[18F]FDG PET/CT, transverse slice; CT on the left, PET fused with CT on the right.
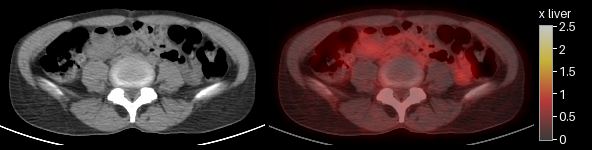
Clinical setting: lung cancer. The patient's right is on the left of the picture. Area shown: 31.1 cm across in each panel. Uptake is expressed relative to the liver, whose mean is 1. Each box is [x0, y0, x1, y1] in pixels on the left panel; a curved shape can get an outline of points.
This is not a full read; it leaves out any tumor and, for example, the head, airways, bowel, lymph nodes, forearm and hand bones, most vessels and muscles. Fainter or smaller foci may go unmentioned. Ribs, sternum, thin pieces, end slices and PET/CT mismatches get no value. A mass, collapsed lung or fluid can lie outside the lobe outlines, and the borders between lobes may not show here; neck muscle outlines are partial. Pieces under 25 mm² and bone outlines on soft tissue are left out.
Lower abdomen, at the iliac crests.
| Structure | Location | Uptake |
|---|---|---|
| left common iliac artery | [148, 54, 156, 63] | - |
| right common iliac artery | [121, 47, 130, 53] | - |
| left common iliac vein | [129, 53, 150, 62] | - |
| left paraspinal muscles | [139, 100, 188, 130] | about 0.3 x liver |
| right paraspinal muscles | [72, 101, 126, 129] | about 0.3 x liver |
| left psoas muscle | [158, 61, 181, 87] | about 0.3 x liver |
| right psoas muscle | [82, 59, 107, 90] | about 0.3 x liver |
| left iliac bone | [197, 84, 219, 98] | - |
| right iliac bone | [48, 83, 60, 92] | - |
| vertebrae (parts of two levels) | [108, 88, 122, 99] and [141, 88, 156, 99] and outline 142,94 147,96 149,101 136,108 132,121 127,109 122,104 114,102 118,95 122,95 127,101 133,103 | - |